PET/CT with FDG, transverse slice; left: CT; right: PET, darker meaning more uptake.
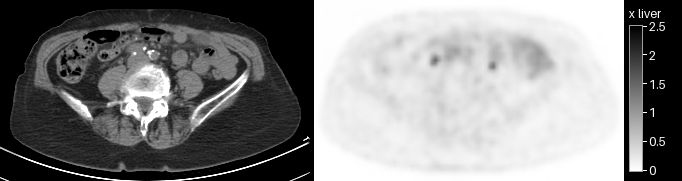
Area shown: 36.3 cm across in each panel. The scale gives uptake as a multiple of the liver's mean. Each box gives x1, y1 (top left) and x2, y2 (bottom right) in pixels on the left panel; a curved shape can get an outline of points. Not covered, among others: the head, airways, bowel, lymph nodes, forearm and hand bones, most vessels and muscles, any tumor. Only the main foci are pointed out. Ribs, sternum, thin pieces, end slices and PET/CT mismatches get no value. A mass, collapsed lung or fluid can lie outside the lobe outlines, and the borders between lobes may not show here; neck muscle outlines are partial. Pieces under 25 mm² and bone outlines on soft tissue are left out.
Lower abdomen, at the iliac crests.
Left common iliac artery at x1=148 y1=50 x2=158 y2=60. The right common iliac artery is at x1=128 y1=43 x2=147 y2=54. Right common iliac vein at x1=127 y1=56 x2=138 y2=66. Left deep back muscles x1=150 y1=119 x2=187 y2=147: mean uptake 0.3 times the liver's. The right deep back muscles are at x1=93 y1=114 x2=139 y2=144, mean uptake 0.3 times the liver's. Left psoas x1=177 y1=71 x2=200 y2=97: mean uptake 0.2 times the liver's. The right psoas is at x1=99 y1=66 x2=124 y2=96, mean uptake 0.3 times the liver's. The left ilium is at outline 244,73 247,73 247,78 239,89 193,127 191,117 195,110 227,89, mean uptake 0.3 times the liver's. Right ilium: outline 62,92 84,105 90,118 86,118 75,110 63,96. Vertebrae (parts of two levels): x1=141 y1=69 x2=167 y2=97 and outline 130,86 137,91 146,90 143,94 135,94 131,98 135,105 129,105 125,113 121,111 120,105 117,103 107,105 125,97 and x1=153 y1=100 x2=167 y2=115 and x1=126 y1=106 x2=139 y2=118 and outline 154,108 161,110 164,115 156,116 150,120 143,134 140,130 141,118 147,117.